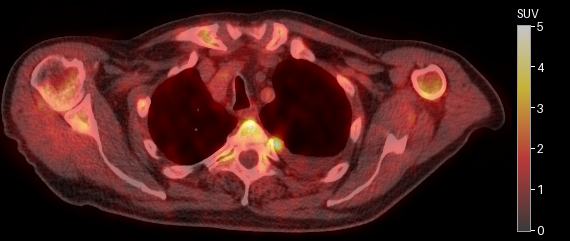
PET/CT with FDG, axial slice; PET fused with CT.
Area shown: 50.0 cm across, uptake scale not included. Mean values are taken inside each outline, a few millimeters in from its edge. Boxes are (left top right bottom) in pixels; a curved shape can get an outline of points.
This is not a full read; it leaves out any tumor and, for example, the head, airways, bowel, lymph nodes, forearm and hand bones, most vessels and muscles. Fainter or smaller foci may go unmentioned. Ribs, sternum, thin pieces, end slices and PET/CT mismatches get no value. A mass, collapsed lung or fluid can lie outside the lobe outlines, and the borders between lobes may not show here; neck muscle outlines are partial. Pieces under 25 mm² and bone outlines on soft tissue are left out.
Thoracic level.
The upper lobe of the left lung is at (260 60 350 156), mean SUV 0.5. Upper lobe of the right lung, (149 70 236 164), mean SUV 0.7. Left paraspinal muscles, (252 177 285 204), mean SUV 1.1. The right paraspinal muscles are at (204 171 242 200), mean SUV 0.8. Left clavicle (267 23 291 49): mean SUV 2.0. Right clavicle, (175 25 225 49), mean SUV 2.1. Left humerus, (411 64 445 99), mean SUV 2.3. Right humerus (31 55 85 111): mean SUV 1.8. Left scapula outline 390,133 405,136 402,151 387,154 368,185 348,202 329,204 329,200 347,196 371,177: mean SUV 1.4. Right scapula outline 86,94 90,97 101,146 108,160 152,190 162,191 163,198 122,179 106,162 96,141 76,132 65,119 65,112: mean SUV 2.2. Sternum: (248 24 267 38) and (226 25 241 37). Vertebrae (parts of two levels) (232 120 267 146) and outline 260,145 280,175 264,174 254,179 248,186 246,203 243,203 246,186 240,177 231,170 211,172 210,168 236,148 245,147 238,153 238,160 246,170 250,170 258,163 259,156 253,148: mean SUV 2.5. The right ribs are at (168 54 196 76) and (138 99 150 116) and (144 140 159 158) and (197 140 232 164) and (164 165 195 177). Left ribs at (291 39 314 62) and (338 76 353 94) and (351 119 359 140) and (267 141 277 159) and (320 163 347 181).
There is a focus of increased uptake in the chest, left of the midline, next to the upper lobe of the left lung and a left rib (SUV up to 4.9 here), at (268 138 280 149).